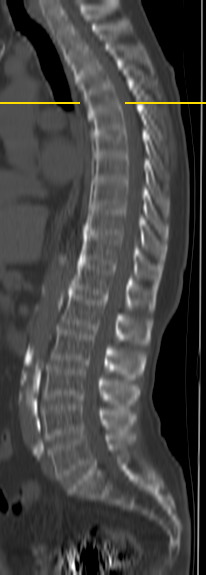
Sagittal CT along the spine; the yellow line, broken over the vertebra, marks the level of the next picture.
The slice is at T5.
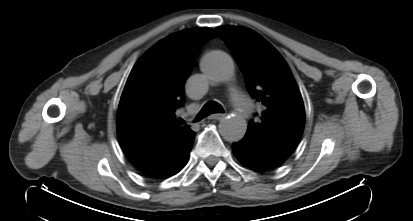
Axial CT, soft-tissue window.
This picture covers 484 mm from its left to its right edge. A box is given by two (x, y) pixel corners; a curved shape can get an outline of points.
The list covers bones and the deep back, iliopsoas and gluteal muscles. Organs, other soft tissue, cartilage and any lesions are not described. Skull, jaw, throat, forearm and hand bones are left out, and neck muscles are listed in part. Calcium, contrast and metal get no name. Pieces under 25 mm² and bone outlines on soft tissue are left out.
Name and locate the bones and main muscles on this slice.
T5 vertebra: (195, 126)-(226, 157) and (203, 168)-(224, 184). Part of T6 at outline (200, 162) (205, 165) (208, 171) (202, 171) (190, 183) (185, 185) (182, 184) (188, 174) (194, 170) and (226, 172)-(239, 180) and (214, 161)-(224, 171). Left 3rd rib at (300, 85)-(310, 114). Left 4th rib at (296, 140)-(305, 158). Left 5th rib: (274, 166)-(288, 178). Left 6th rib: (226, 154)-(240, 171). The right 3rd rib is at (114, 65)-(131, 105). Right 4th rib: (112, 141)-(123, 162). The right 5th rib is at (128, 172)-(144, 185). Right 6th rib at outline (192, 153) (196, 157) (196, 162) (181, 182) (177, 185) (163, 187) (162, 183) (165, 180) (176, 175) (185, 167). The sternum is at (197, 15)-(222, 26). The left humerus is at (352, 74)-(375, 97). The right humerus is at (42, 98)-(65, 122). The left scapula is at outline (326, 139) (333, 142) (333, 147) (329, 153) (323, 155) (296, 182) (282, 188) (276, 187) (279, 184) (294, 181) (304, 174) (317, 160) (322, 144). Right scapula: outline (103, 158) (107, 161) (111, 172) (127, 190) (133, 193) (147, 193) (148, 197) (131, 195) (123, 189) (116, 179) (101, 174) (98, 170) (98, 163). Left deep back muscles: (218, 176)-(242, 190). The right deep back muscles are at (184, 178)-(209, 193).